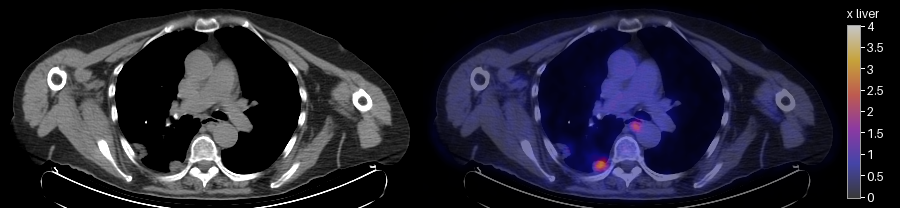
18F-FDG PET/CT, transverse slice; CT on the left, PET fused with CT on the right.
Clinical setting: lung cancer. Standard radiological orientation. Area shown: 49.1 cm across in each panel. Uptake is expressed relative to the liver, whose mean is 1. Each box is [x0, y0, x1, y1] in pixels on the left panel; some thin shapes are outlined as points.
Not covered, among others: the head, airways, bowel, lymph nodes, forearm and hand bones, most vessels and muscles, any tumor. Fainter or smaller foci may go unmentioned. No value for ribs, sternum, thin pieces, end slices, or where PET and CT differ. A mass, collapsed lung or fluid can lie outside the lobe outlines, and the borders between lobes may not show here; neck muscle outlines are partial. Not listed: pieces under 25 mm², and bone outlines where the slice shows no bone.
Thoracic level.
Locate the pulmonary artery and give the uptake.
Outline 221,62 230,64 233,69 230,93 247,119 248,125 245,128 236,127 218,102 200,110 186,110 182,107 201,90; mean uptake 0.8 times the liver's.
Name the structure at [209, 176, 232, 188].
Left deep back muscles.
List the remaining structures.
Right ribs: [144, 27, 169, 46] and [114, 62, 123, 75] and [107, 81, 114, 97] and [112, 104, 116, 121] and [119, 135, 135, 163] and [160, 161, 191, 181]
Aorta: [185, 50, 212, 78] and [213, 122, 238, 147]; mean uptake 0.8 times the liver's
Left scapula: [272, 163, 298, 187]
Left upper lobe: [216, 27, 301, 135]; mean uptake 0.2 times the liver's
Right scapula: outline 100,140 103,140 106,143 116,166 124,174 129,175 131,178 130,180 127,180 102,152 99,146
Right humerus: [48, 67, 66, 90]; mean uptake 0.3 times the liver's
Sternum: [196, 19, 218, 31]
Vertebrae (parts of two levels): [190, 137, 216, 162] and [209, 167, 217, 172] and [191, 168, 199, 172] and [190, 171, 217, 185]; mean uptake 0.8 times the liver's
Right lower lobe: [124, 119, 199, 157] and [144, 159, 153, 168]
Right deep back muscles: [178, 176, 201, 189]
Left ribs: [242, 22, 262, 39] and [289, 63, 297, 74] and [300, 88, 305, 100] and [298, 112, 304, 125] and [284, 137, 295, 156] and outline 218,158 222,165 232,173 240,175 260,174 244,180 232,179 220,170 216,163
Left lower lobe: [222, 132, 290, 173]; mean uptake 0.2 times the liver's
Right upper lobe: [116, 31, 206, 131]; mean uptake 0.2 times the liver's
Left humerus: [353, 89, 371, 110]; mean uptake 0.2 times the liver's
There is a focus of increased uptake in the chest, right of the midline, next to a right rib and the right lower lobe (peak uptake 2.8 times the liver's mean), at [172, 157, 185, 171]. Focal uptake in the chest, near the midline, next to the aorta, at [208, 121, 215, 129]: peak uptake 2.0 times the liver's mean.